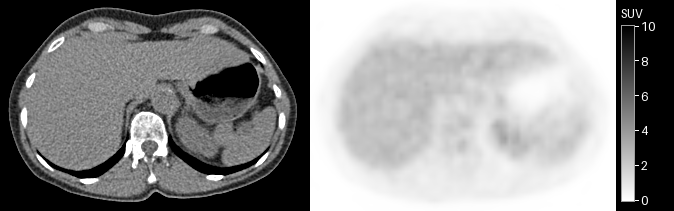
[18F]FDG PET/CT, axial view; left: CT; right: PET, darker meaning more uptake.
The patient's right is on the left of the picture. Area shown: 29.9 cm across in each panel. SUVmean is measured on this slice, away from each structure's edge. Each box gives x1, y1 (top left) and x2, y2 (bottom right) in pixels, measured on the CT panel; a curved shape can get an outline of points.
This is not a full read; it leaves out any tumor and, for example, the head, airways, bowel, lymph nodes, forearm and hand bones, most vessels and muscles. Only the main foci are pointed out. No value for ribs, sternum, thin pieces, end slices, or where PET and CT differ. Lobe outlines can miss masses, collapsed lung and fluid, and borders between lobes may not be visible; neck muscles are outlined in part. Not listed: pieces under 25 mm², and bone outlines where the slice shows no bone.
Lower chest and upper abdomen.
The left kidney is at x1=176 y1=115 x2=216 y2=157, SUVmean 2.7. Liver, x1=29 y1=37 x2=244 y2=170, SUVmean 2.4. Left lower lobe at outline 170,140 186,155 213,168 229,169 253,162 230,173 205,173 180,157 171,147. Right lower lobe: outline 122,148 124,151 121,156 110,167 95,176 80,177 71,173 96,168 107,162. Spleen, x1=213 y1=106 x2=275 y2=165, SUVmean 1.9. Stomach, x1=179 y1=60 x2=259 y2=122, SUVmean 0.6. Aorta, x1=151 y1=88 x2=178 y2=113, SUVmean 1.8. Inferior vena cava at x1=126 y1=91 x2=133 y2=97. The left deep back muscles are at x1=157 y1=163 x2=205 y2=190, SUVmean 0.7. Right deep back muscles, x1=100 y1=165 x2=145 y2=191, SUVmean 0.8. The vertebra is at x1=131 y1=112 x2=167 y2=167, SUVmean 1.9. Right ribs at x1=49 y1=37 x2=64 y2=50 and x1=26 y1=74 x2=35 y2=87 and x1=22 y1=108 x2=25 y2=125 and x1=125 y1=141 x2=131 y2=155 and x1=37 y1=154 x2=52 y2=170 and x1=80 y1=178 x2=96 y2=182. Left ribs at x1=251 y1=48 x2=264 y2=62 and x1=274 y1=85 x2=279 y2=96 and x1=279 y1=112 x2=284 y2=127 and x1=256 y1=152 x2=267 y2=165 and x1=208 y1=175 x2=222 y2=179.